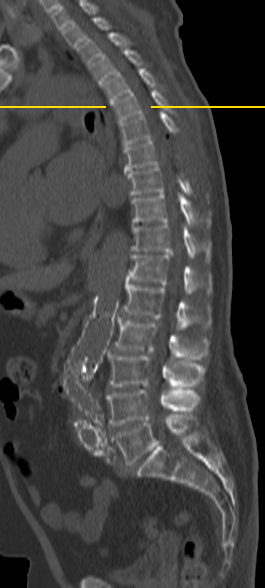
The yellow line on this side view shows where the following axial slice lies.
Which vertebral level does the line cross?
The line runs through the body of T6.
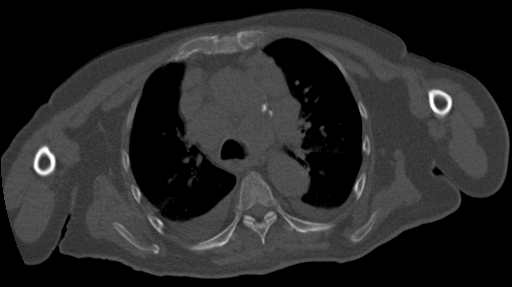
Axial CT, bone window.
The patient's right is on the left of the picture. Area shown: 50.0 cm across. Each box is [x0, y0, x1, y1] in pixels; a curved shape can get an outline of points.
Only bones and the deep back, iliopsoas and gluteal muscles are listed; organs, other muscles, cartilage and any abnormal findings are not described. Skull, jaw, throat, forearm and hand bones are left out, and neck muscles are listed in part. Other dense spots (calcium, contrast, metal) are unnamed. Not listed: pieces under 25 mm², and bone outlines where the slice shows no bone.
| Structure | Location |
|---|---|
| T6 vertebra | [238, 173, 274, 209] and outline 274,214 276,219 263,236 263,243 260,234 251,227 246,226 243,221 245,219 257,223 265,222 266,219 270,219 |
| part of T7 | [264, 211, 273, 218] and [244, 216, 254, 219] |
| left 3rd rib | [323, 53, 347, 78] |
| left 4th rib | [358, 102, 367, 118] |
| left 5th rib | [363, 136, 370, 155] |
| left 6th rib | [354, 174, 364, 199] |
| left 7th rib | outline 277,201 280,208 291,217 331,226 327,229 301,232 276,210 |
| right 2nd rib | [167, 53, 182, 61] |
| right 3rd rib | [127, 100, 136, 127] |
| right 4th rib | [123, 151, 128, 170] |
| right 5th rib | [132, 185, 140, 202] |
| right 6th rib | [149, 216, 163, 233] |
| right 7th rib | outline 236,209 241,215 225,243 205,249 192,249 227,228 236,216 |
| sternum | [206, 32, 246, 53] |
| left humerus | [427, 89, 452, 116] |
| right humerus | [33, 145, 55, 176] |
| left scapula | [351, 217, 373, 240] |
| right scapula | outline 115,222 120,223 141,245 157,245 158,251 140,249 132,244 116,229 |
| left deep back muscles | [268, 227, 302, 247] |
| right deep back muscles | [226, 230, 259, 252] |